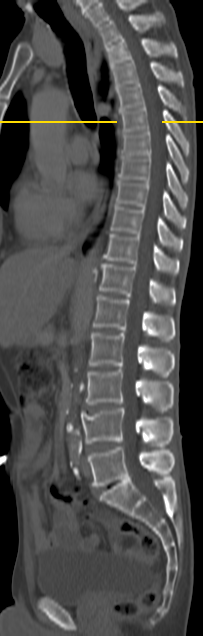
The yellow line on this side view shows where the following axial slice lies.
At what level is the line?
Level: T6.
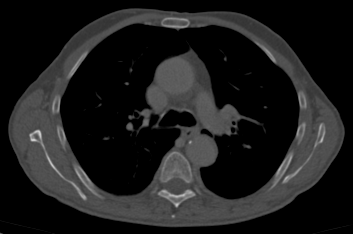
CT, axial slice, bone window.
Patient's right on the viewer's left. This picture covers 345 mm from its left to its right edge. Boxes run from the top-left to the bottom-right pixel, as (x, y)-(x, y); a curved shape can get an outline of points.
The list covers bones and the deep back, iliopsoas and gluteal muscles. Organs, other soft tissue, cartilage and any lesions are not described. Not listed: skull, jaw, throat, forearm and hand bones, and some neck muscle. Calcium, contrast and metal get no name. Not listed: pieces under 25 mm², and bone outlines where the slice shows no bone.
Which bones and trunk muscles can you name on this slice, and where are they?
On this slice:
T6 vertebra: (161, 152)-(191, 182) and (158, 190)-(194, 206)
Left 3rd rib: (257, 43)-(276, 63)
Left 4th rib: (298, 92)-(305, 108)
Left 5th rib: (297, 123)-(305, 143)
Left 6th rib: (269, 153)-(291, 189)
Right 3rd rib: (67, 52)-(86, 79)
Right 4th rib: (52, 96)-(59, 114)
Right 5th rib: (58, 127)-(65, 149)
Right 6th rib: (75, 166)-(102, 197)
Sternum: (161, 17)-(189, 27)
Left scapula: outline (320, 124) (323, 124) (325, 129) (322, 141) (315, 147) (309, 159) (298, 172) (284, 182) (284, 177) (295, 171) (312, 152)
Right scapula: outline (35, 130) (41, 132) (43, 144) (54, 166) (65, 178) (77, 185) (84, 194) (84, 199) (50, 165) (41, 145) (30, 139) (29, 135)
Left deep back muscles: (180, 200)-(216, 217)
Right deep back muscles: (141, 200)-(171, 216)